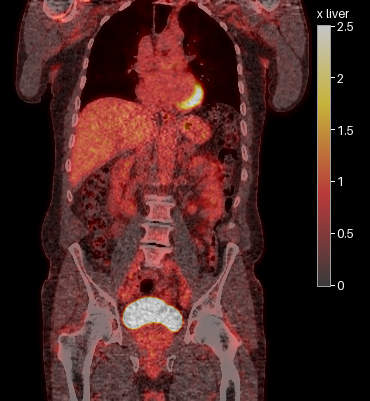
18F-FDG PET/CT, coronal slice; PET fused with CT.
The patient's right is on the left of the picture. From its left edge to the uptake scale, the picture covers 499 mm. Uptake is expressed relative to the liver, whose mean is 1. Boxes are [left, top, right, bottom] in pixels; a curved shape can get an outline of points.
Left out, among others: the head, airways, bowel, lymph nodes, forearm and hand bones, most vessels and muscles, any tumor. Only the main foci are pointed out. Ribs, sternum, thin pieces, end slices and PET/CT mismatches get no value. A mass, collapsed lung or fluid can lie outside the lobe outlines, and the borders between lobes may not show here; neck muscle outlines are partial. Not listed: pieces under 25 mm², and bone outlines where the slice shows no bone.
The plane lies in the middle of the trunk.
The left adrenal gland is at [178, 146, 186, 170]. Urinary bladder, [129, 313, 175, 333], peak above 2.5 times the liver's mean, the top of the scale. Right kidney: [107, 190, 118, 211]. The liver is at [71, 100, 155, 192], mean uptake on this slice 1.0 times the whole liver's mean. Left lower lobe [202, 89, 239, 113]: mean uptake 0.2 times the liver's. The right lower lobe is at [80, 86, 134, 112], mean uptake 0.3 times the liver's. The right middle lobe is at [84, 66, 137, 93], mean uptake 0.2 times the liver's. The left upper lobe is at [179, 4, 237, 96], mean uptake 0.2 times the liver's. Right upper lobe [88, 0, 151, 69]: mean uptake 0.2 times the liver's. Pancreas [183, 143, 195, 156]: mean uptake 0.6 times the liver's. Stomach [179, 117, 210, 145]: mean uptake 1.0 times the liver's. The myocardium is at outline 190,82 194,82 201,88 203,100 193,109 182,112 177,110 175,105 189,104 195,97 195,92, mean uptake 2.1 times the liver's. The left atrium is at [147, 70, 189, 101], mean uptake 0.9 times the liver's. The right atrium is at [136, 85, 158, 104], mean uptake 0.8 times the liver's. Left ventricle, [176, 85, 194, 104], mean uptake 1.0 times the liver's. Aorta [158, 123, 176, 182] and [157, 31, 183, 50]: mean uptake 0.8 times the liver's. Left iliac artery: [169, 261, 175, 268] and [185, 290, 187, 295]. The right iliac artery is at [129, 266, 139, 276] and [121, 287, 126, 293]. The left iliac vein is at [159, 259, 170, 276] and [181, 296, 187, 306], mean uptake 0.8 times the liver's. The right iliac vein is at [135, 253, 142, 264] and [122, 290, 128, 302]. Inferior vena cava [135, 133, 151, 182] and [142, 104, 157, 122]: mean uptake 0.8 times the liver's. Pulmonary artery, [151, 50, 182, 68], mean uptake 0.8 times the liver's. Left gluteus medius, [232, 256, 252, 328], mean uptake 0.3 times the liver's. Right gluteus medius, [51, 255, 76, 334], mean uptake 0.3 times the liver's. Left gluteus minimus, [221, 277, 240, 330], mean uptake 0.3 times the liver's. Right gluteus minimus outline 77,272 81,275 81,279 87,288 88,298 79,320 68,330 63,330 66,323 72,318 80,296 76,279: mean uptake 0.3 times the liver's. The left iliopsoas is at outline 176,212 180,215 189,234 196,258 196,277 199,280 207,272 217,274 222,259 224,259 224,267 217,280 198,298 193,300 188,296 188,291 177,271 172,255, mean uptake 0.2 times the liver's. Right iliopsoas outline 135,215 140,221 140,238 135,260 132,270 121,284 117,295 112,298 91,279 86,271 85,262 94,271 109,274 115,244 129,220: mean uptake 0.2 times the liver's. Left ilium and acetabulum outline 228,243 234,243 238,249 235,253 234,261 229,266 220,291 219,309 222,315 219,320 204,318 194,328 195,326 193,325 190,333 194,335 194,341 185,343 185,331 188,327 190,310 194,303 218,280 224,270: mean uptake 0.3 times the liver's. Left inferior pubic (ischiopubic) ramus at [166, 354, 174, 372]. Right ilium and acetabulum outline 72,243 78,244 81,250 82,265 90,279 114,300 121,331 121,343 108,341 112,336 113,330 113,326 110,327 109,322 104,318 90,318 87,315 88,288 68,249: mean uptake 0.3 times the liver's. The right inferior pubic (ischiopubic) ramus is at [130, 356, 138, 371]. Left femur [194, 316, 240, 400]: mean uptake 0.1 times the liver's. Right femur, [57, 315, 111, 400], mean uptake 0.2 times the liver's. The left humerus is at [254, 0, 280, 11], mean uptake 0.2 times the liver's. Right humerus, [43, 0, 72, 18], mean uptake 0.3 times the liver's. Left scapula: [252, 1, 260, 12]. The right scapula is at [62, 0, 75, 22]. Vertebrae (parts of four levels), [145, 195, 170, 198] and [145, 202, 173, 221] and [141, 222, 172, 245] and [140, 246, 170, 265], mean uptake 0.6 times the liver's. Right ribs: [119, 1, 129, 9] and [100, 16, 109, 24] and [88, 38, 93, 47] and [83, 59, 87, 68] and [80, 76, 85, 88] and [75, 98, 79, 109] and [72, 114, 76, 125] and [69, 135, 73, 147] and [65, 160, 69, 170] and [66, 190, 71, 201]. Left ribs at [197, 4, 210, 14] and [219, 22, 226, 30] and [235, 45, 238, 53] and [237, 64, 241, 74] and [238, 82, 243, 93] and [240, 102, 245, 115] and [241, 121, 246, 134] and [242, 145, 246, 160] and [241, 170, 246, 180] and [233, 198, 239, 205] and [230, 222, 234, 226].
Increased uptake in or close to the urinary bladder lies at [122, 297, 181, 330]; peak above 2.5 times the liver's mean, the top of the scale. The bladder's uptake reaches beyond its CT outline.